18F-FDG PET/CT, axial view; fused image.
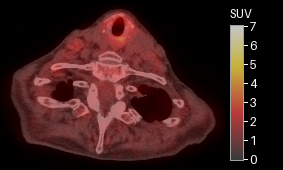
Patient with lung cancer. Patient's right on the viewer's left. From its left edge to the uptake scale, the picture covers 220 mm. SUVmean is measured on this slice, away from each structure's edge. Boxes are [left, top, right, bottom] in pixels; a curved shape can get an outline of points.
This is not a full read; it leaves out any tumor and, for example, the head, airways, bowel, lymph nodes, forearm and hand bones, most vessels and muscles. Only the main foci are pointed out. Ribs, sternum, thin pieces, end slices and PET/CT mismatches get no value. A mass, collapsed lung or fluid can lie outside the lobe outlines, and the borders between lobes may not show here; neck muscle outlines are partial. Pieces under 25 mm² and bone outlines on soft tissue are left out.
The slice passes through the thoracic inlet.
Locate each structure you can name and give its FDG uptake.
| Structure | Location | Uptake |
|---|---|---|
| left upper lobe | [132, 88, 168, 119] | - |
| right upper lobe | [55, 83, 71, 99] | - |
| right thyroid lobe | [96, 36, 100, 42] | - |
| left deep back muscles | [107, 122, 129, 145] | SUVmean about 1.2 |
| right deep back muscles | [73, 114, 97, 142] | SUVmean about 1.1 |
| vertebrae (parts of four levels) | [98, 51, 122, 61] and [92, 62, 125, 81] and [87, 83, 98, 110] and [116, 86, 123, 99] and [116, 102, 125, 105] and [73, 103, 88, 116] and [112, 105, 134, 124] and [96, 117, 109, 152] | SUVmean about 2.0 |
| right ribs | [52, 63, 85, 69] and [35, 77, 49, 84] and [72, 82, 87, 86] and [38, 97, 81, 107] | - |
| left ribs | [131, 70, 165, 84] and [127, 85, 136, 90] and [173, 99, 182, 107] and [129, 111, 138, 120] and [163, 117, 178, 125] | - |
A focus of increased uptake lies in the lower neck or upper chest, near the midline, at [114, 36, 126, 43]; peak SUV 3.5 in this picture. There is a focus of increased uptake in the lower neck or upper chest, left of the midline (peak SUV 2.8 in this picture), at [125, 20, 131, 29].